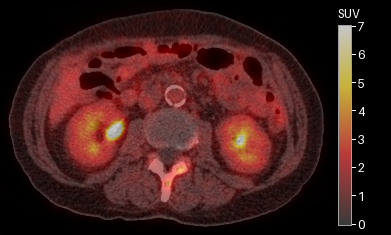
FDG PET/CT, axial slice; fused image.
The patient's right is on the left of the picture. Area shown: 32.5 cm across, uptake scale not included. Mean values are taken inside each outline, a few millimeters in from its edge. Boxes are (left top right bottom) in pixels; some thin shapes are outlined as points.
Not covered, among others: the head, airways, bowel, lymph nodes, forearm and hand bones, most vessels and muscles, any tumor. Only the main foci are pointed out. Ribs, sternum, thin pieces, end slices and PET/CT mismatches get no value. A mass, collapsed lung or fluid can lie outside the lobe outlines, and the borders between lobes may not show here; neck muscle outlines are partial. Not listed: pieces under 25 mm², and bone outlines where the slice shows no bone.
Abdomen.
Outlined structures:
Left kidney: (215 115 270 173); SUVmean about 2.8
Right kidney: (64 101 116 165); SUVmean about 2.8
Liver: (49 66 80 125); SUVmean about 2.2
Aorta: (164 84 185 103); SUVmean about 1.7
Inferior vena cava: (138 89 160 108); SUVmean about 1.6
Left deep back muscles: (175 169 228 208); SUVmean about 0.9
Right deep back muscles: (108 168 157 205); SUVmean about 0.9
Left psoas: (200 123 211 157)
Right psoas: (123 120 142 153); SUVmean about 1.1
Vertebra: outline 155,158 160,161 164,175 170,174 180,161 187,168 171,178 170,193 165,200 161,199 163,181 156,171 149,168
Increased uptake in or close to the left kidney lies at (233 130 247 148); peak over SUV 7, where the scale ends. Increased uptake in or close to the right kidney lies at (90 122 95 129) and (106 121 123 140); brightest of these: peak over SUV 7, where the scale ends.